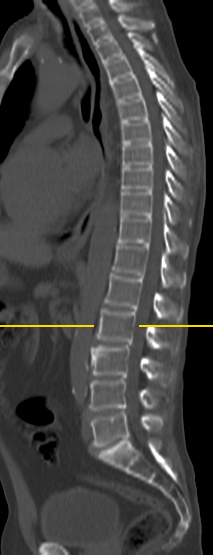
The yellow line on this side view shows where the following axial slice lies.
The line crosses the L2 vertebral body.
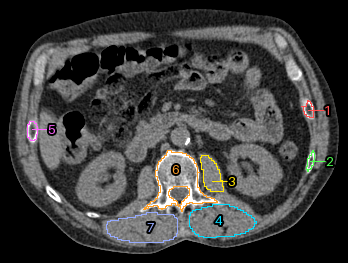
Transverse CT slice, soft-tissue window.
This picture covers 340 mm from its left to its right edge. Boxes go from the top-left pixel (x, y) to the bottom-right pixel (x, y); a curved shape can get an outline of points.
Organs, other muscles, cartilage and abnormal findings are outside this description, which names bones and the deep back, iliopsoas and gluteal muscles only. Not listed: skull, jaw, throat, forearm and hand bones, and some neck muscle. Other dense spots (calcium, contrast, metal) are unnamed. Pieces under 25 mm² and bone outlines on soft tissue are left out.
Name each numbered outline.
1: left rib 10
2: left rib 11
3: left psoas muscle
4: left paraspinal muscles
5: right rib 10
6: L2
7: right paraspinal muscles
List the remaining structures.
Right rib 11: (46, 186) to (59, 200)
Right rib 12: (87, 212) to (97, 216)
Right psoas muscle: (138, 166) to (153, 197)